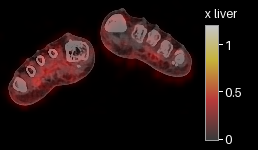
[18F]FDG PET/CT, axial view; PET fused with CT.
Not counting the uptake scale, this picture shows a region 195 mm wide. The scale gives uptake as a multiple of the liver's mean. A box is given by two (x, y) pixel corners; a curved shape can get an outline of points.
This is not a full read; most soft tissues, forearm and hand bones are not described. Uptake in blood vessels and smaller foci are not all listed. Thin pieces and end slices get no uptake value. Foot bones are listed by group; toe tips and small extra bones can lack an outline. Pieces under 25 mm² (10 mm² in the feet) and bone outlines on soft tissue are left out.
The slice passes through the ankles or feet.
[{"structure": "left metatarsal and toe bones", "location": "(133, 24)-(159, 45) and (107, 13)-(125, 32) and (160, 39)-(172, 55) and (176, 49)-(185, 63)", "uptake": "mean uptake 0.1 times the liver's"}, {"structure": "right metatarsal bones", "location": "(65, 39)-(89, 64) and (14, 78)-(26, 91) and (27, 64)-(35, 75) and (36, 55)-(44, 64) and (48, 49)-(56, 57)", "uptake": "mean uptake 0.1 times the liver's"}]